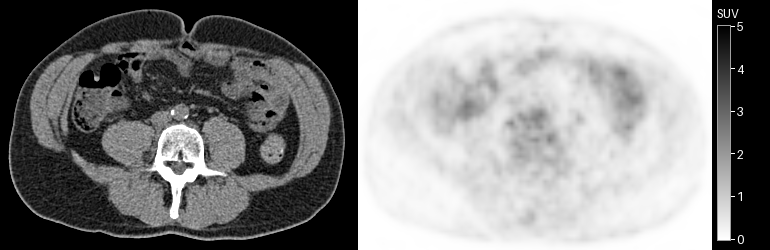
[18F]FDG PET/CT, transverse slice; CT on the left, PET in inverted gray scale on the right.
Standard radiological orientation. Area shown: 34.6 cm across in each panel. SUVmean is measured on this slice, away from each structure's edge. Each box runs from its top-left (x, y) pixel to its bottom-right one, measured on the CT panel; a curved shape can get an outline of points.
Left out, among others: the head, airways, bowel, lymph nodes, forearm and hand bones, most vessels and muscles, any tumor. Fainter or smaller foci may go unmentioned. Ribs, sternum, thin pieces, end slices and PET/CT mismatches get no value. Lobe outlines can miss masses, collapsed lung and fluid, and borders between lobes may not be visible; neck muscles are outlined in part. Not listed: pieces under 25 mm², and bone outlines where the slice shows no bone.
Abdominal level.
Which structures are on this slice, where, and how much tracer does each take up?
Outlined structures:
Aorta: (174, 105) to (188, 116)
IVC: (152, 111) to (170, 124)
Left paraspinal muscles: (184, 179) to (246, 226); mean SUV 0.7
Right paraspinal muscles: (111, 177) to (170, 223); mean SUV 0.6
Left psoas muscle: (204, 117) to (243, 169); mean SUV 0.6
Right psoas muscle: (104, 122) to (153, 163); mean SUV 0.7
Vertebra: outline (175, 126) (195, 130) (203, 144) (204, 166) (223, 174) (198, 174) (194, 180) (185, 181) (178, 198) (177, 217) (173, 218) (170, 215) (172, 185) (152, 167) (162, 132); mean SUV 1.5